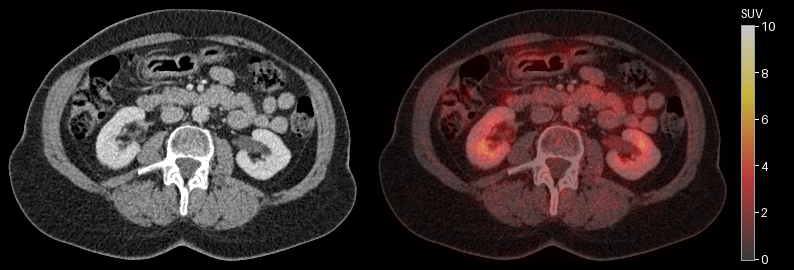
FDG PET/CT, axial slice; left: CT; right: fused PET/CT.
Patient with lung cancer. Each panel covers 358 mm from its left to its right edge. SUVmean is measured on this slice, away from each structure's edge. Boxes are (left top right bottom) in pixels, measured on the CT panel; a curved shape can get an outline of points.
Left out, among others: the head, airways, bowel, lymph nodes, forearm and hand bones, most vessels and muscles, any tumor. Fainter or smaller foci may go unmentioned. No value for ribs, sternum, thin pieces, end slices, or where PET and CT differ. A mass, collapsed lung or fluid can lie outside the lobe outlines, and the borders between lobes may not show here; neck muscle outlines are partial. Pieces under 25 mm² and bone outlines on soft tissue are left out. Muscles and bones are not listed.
Abdominal level.
The left kidney is at (236 129 289 179), SUVmean 2.6. The right kidney is at (96 106 145 168), SUVmean 3.0. The pancreas is at (160 87 195 103), SUVmean 1.8. Stomach, (143 46 225 76), SUVmean 1.4. Aorta (192 104 209 122): SUVmean 1.7. The inferior vena cava is at (161 106 183 122), SUVmean 1.3.
On PET there is increased uptake at (267 137 275 149), in or next to the left kidney (peak SUV 4.7 in this picture). Increased uptake in or close to the right kidney lies at (107 139 123 156); peak SUV 4.7 in this picture.